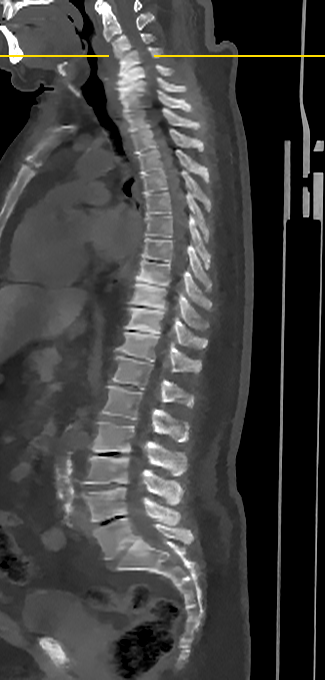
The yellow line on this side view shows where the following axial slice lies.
The slice is at C4.
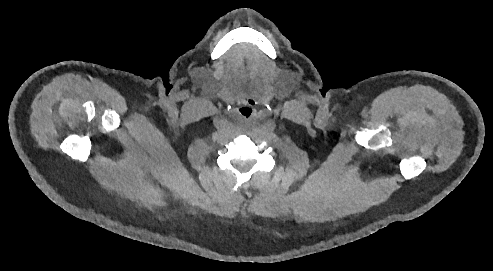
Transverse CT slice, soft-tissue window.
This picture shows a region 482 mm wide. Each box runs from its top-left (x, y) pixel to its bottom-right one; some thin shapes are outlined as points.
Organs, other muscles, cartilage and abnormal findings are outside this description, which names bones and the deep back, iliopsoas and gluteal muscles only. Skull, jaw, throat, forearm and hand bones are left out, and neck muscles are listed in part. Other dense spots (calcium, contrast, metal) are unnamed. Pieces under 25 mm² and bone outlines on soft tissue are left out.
On this slice:
- Part of C3: (237, 136) to (247, 141)
- C4 vertebra: (215, 141) to (273, 183) and (261, 142) to (273, 157)
- Part of C5: (265, 156) to (274, 163)
- Left clavicle: (347, 124) to (391, 148)
- Right clavicle: (102, 110) to (128, 129)
- Left scapula: (400, 158) to (423, 181)
- Right scapula: (63, 138) to (90, 164) and (73, 102) to (93, 120)
- Left deep back muscles (part): (253, 176) to (270, 192)